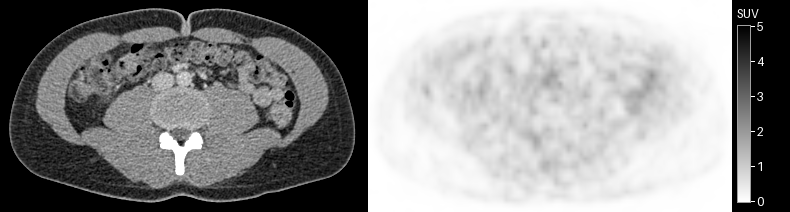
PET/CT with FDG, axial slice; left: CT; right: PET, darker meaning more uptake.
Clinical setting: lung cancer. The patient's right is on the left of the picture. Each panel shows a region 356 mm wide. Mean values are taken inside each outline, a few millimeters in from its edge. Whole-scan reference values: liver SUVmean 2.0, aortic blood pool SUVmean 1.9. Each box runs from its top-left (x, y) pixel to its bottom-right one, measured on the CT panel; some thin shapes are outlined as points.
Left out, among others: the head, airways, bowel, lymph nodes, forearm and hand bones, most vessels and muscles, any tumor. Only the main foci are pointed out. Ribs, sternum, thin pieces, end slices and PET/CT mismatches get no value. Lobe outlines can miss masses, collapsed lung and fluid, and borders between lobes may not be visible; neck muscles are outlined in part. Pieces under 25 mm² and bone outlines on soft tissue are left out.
The slice passes through the abdomen.
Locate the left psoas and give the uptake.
At (206, 86) to (255, 130); SUVmean 0.8.
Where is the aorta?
At (177, 72) to (191, 85).
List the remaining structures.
Right deep back muscles: (109, 143) to (173, 185); SUVmean 0.7
Vertebrae (parts of two levels): (160, 132) to (167, 140) and (192, 132) to (201, 142) and outline (168, 137) (176, 141) (180, 148) (185, 147) (189, 138) (195, 138) (201, 146) (189, 148) (185, 152) (182, 158) (184, 169) (182, 173) (176, 171) (176, 152) (171, 148) (162, 147) (163, 141)
Right psoas: (105, 86) to (153, 133); SUVmean 0.8
Left deep back muscles: (188, 141) to (255, 184); SUVmean 0.7
Inferior vena cava: (152, 72) to (173, 90); SUVmean 1.2, below the liver